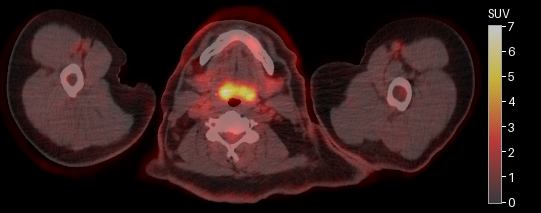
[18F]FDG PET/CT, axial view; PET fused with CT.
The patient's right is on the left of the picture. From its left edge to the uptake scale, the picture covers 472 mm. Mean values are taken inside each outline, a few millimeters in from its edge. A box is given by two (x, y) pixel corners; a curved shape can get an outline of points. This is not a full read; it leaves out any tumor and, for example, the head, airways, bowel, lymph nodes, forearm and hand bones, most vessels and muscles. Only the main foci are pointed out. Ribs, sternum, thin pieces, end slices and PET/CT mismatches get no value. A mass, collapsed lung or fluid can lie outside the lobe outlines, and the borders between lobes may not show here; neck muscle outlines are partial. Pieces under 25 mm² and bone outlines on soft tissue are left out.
Level of the middle cervical spine.
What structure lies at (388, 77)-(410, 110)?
Left humerus, SUVmean 1.0.
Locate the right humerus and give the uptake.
At (61, 63)-(82, 96); SUVmean 0.9.
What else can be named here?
Cervical vertebra: (206, 112)-(257, 160); SUVmean 1.1
There is a focus of increased uptake at the level of the middle of the neck, near the midline, in front of the spine (peak SUV 6.5 in this picture), at (218, 81)-(255, 101).